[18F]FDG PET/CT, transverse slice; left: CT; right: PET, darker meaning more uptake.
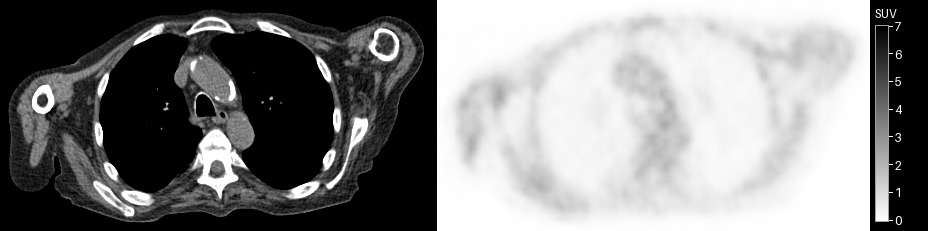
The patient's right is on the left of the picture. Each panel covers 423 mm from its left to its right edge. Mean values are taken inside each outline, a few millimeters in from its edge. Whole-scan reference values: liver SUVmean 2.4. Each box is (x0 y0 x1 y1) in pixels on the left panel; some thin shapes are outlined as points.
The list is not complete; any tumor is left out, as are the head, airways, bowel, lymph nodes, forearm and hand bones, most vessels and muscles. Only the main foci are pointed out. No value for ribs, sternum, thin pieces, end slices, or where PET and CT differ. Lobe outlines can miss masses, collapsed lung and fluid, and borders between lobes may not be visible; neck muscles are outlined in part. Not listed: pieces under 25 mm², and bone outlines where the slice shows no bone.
Chest.
The left lower lobe is at (243 128 332 187), SUVmean about 0.2, well below the liver. Right lower lobe at (177 151 193 172). Left upper lobe (212 33 332 132): SUVmean about 0.3, well below the liver. Right upper lobe, (100 36 201 190), SUVmean about 0.3, well below the liver. Aorta (192 57 230 101) and (226 111 253 149): SUVmean about 1.5, below the liver. Left deep back muscles, (225 182 256 201), SUVmean about 0.9. Right deep back muscles (183 185 215 203): SUVmean about 1.0. Left humerus, (368 28 398 61), SUVmean about 1.2. Right humerus (32 85 53 113): SUVmean about 1.1. The left scapula is at outline 356,117 366,120 365,132 350,150 347,164 340,177 329,187 327,184 337,176 345,162, SUVmean about 1.3. Right scapula at outline 96,181 108,187 118,199 130,206 133,210 132,214 125,214 105,199 95,187. Sternum: (187 17 232 33). The vertebrae (parts of two levels) are at (200 130 230 149) and (197 151 238 195), SUVmean about 1.5. Right ribs at (134 25 161 44) and (99 74 107 96) and (95 123 102 146) and (194 154 200 167) and (105 164 118 179) and (123 191 151 204). Left ribs at (259 22 290 36) and (317 57 330 81) and (333 110 339 132) and (323 150 335 169) and (233 152 245 167) and (286 182 316 198).